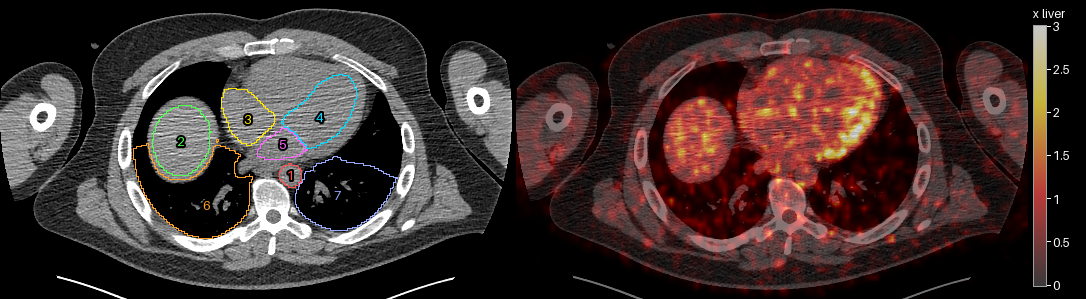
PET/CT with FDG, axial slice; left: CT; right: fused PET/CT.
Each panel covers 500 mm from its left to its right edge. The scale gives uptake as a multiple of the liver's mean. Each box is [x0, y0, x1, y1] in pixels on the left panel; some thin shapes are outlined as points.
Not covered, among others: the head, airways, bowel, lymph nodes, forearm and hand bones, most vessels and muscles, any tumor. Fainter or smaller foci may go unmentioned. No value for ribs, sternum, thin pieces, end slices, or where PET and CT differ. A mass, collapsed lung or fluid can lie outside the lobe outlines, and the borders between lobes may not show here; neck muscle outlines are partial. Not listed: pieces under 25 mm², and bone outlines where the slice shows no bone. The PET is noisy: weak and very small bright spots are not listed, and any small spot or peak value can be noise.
Level of the lung bases and upper abdomen.
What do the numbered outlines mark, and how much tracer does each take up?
1: aorta, about 0.8 x liver
2: liver, mean uptake on this slice 1.2 times the whole liver's mean
3: right atrium, about 0.9 x liver
4: left ventricle, about 1.2 x liver
5: left atrium, about 0.9 x liver
6: lower lobe of the right lung, about 0.4 x liver
7: lower lobe of the left lung, about 0.4 x liver
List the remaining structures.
Middle lobe of the right lung: outline 213,62 225,62 231,68 218,96 218,138 212,117 205,107 191,99 178,99 158,111 149,128 148,142 133,147 141,113 159,84 183,68; about 0.2 x liver
Upper lobe of the left lung: [336, 93, 401, 176]; about 0.2 x liver
Heart muscle: outline 332,66 344,66 359,75 365,88 364,110 357,127 342,145 330,153 312,156 308,149 336,137 351,117 357,99 352,78 348,74 332,74 318,82 302,102 283,115 280,122 277,114 281,104 304,81; about 1.4 x liver
Right ventricle: [246, 58, 330, 113]; about 0.9 x liver
Left paraspinal muscles: [278, 232, 319, 256]; about 0.2 x liver
Right paraspinal muscles: [229, 232, 267, 259]; about 0.2 x liver
Left humerus: [467, 87, 489, 114]; about 0.2 x liver
Right humerus: [29, 103, 56, 131]; about 0.2 x liver
Left scapula: [402, 220, 412, 229]
Sternum: [244, 39, 278, 54]
Vertebrae (parts of two levels): [240, 180, 307, 240] and [269, 237, 274, 254]; about 0.6 x liver
Right ribs: outline 177,61 179,61 177,67 167,74 148,96 143,96 147,83 and [118, 129, 130, 167] and [127, 181, 148, 219] and outline 240,226 243,227 237,238 211,250 192,250 175,239 175,235 182,235 198,240 213,240
Left ribs: outline 342,58 356,61 363,68 377,75 384,83 384,90 356,68 343,62 and [401, 123, 413, 151] and [398, 164, 413, 194] and outline 388,209 391,211 390,216 384,224 362,239 337,242 326,236 337,238 353,232 and [302, 223, 311, 233]